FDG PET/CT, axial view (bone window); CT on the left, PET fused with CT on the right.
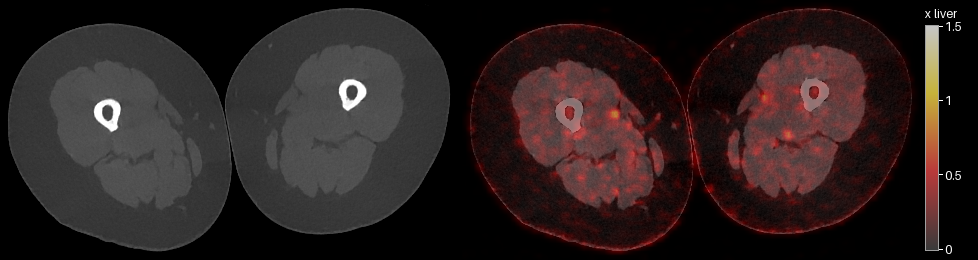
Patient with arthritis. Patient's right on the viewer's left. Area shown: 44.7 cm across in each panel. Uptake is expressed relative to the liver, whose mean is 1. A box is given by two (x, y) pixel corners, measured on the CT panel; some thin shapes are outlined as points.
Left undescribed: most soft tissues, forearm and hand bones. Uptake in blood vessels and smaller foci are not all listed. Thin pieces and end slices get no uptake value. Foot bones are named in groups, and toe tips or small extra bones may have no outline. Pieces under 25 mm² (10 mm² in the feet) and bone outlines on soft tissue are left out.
Thigh level.
Left femur, (339, 77)-(367, 110), mean uptake 0.2 times the liver's. Right femur, (93, 96)-(121, 130), mean uptake 0.2 times the liver's.